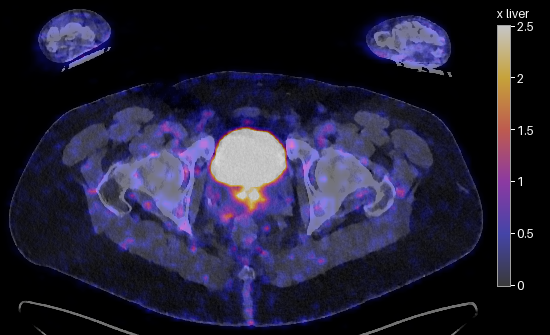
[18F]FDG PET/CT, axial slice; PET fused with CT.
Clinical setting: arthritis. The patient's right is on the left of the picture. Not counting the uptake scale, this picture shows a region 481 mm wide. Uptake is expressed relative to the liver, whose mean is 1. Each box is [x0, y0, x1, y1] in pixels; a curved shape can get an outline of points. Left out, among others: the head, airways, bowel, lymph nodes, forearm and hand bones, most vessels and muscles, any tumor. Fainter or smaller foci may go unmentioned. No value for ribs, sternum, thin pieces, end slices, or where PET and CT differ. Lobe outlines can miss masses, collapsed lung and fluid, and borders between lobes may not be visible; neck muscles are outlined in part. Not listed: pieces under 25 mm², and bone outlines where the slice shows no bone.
Pelvic level.
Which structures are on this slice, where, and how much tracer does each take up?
The bladder is at [215, 130, 284, 188], peak above the display maximum of 2.5 x liver. Left femoral artery: [325, 122, 337, 133]. Right femoral artery: [164, 122, 172, 130]. Left femoral vein: [313, 125, 326, 138]. Right femoral vein: [173, 125, 186, 138]. Left gluteus maximus [267, 211, 406, 284]: about 0.2 x liver. Right gluteus maximus [96, 213, 224, 287]: about 0.2 x liver. Left iliopsoas muscle, [336, 125, 373, 160], about 0.2 x liver. Right iliopsoas muscle [131, 125, 166, 149]: about 0.3 x liver. Left pelvic bone around the acetabulum, outline 286,138 305,141 317,150 319,157 311,163 308,173 310,182 340,199 336,212 311,234 308,234 311,212 305,176 300,164 286,154, about 0.4 x liver. Right pelvic bone around the acetabulum outline 206,135 213,137 214,149 207,162 194,166 187,209 190,231 186,232 160,212 156,199 170,195 188,182 188,167 179,153: about 0.5 x liver. Coccyx or lowest sacrum at [242, 266, 253, 277]. The left femur is at [315, 147, 396, 215], about 0.2 x liver. The right femur is at [96, 149, 184, 215], about 0.2 x liver.
Increased uptake in or close to the bladder lies at [211, 128, 285, 207]; peak above the display maximum of 2.5 x liver.